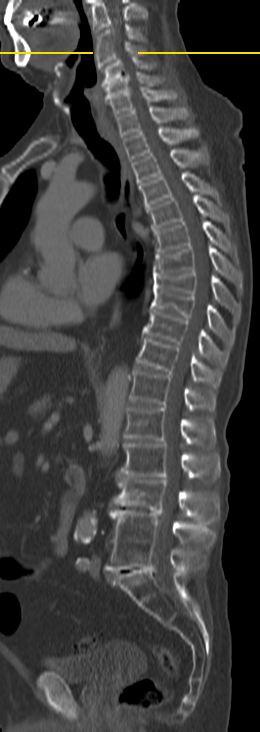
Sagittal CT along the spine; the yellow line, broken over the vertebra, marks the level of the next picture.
The slice is at C4.
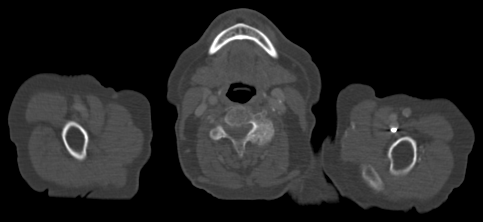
Transverse CT slice, bone window.
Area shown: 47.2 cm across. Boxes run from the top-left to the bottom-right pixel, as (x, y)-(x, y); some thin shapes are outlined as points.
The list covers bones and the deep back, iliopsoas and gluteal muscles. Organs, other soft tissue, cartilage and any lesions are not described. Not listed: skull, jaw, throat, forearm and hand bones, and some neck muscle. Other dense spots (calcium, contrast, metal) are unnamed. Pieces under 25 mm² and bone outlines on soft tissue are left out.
[{"structure": "C4", "location": "outline (237, 106) (252, 114) (265, 111) (266, 119) (272, 124) (271, 139) (263, 143) (247, 140) (238, 160) (237, 149) (229, 137) (213, 139) (210, 136) (210, 131) (218, 131) (218, 126) (233, 140) (242, 140) (252, 130) (251, 122) (240, 125) (224, 122) (227, 111)"}, {"structure": "left humerus", "location": "(387, 136)-(417, 177)"}, {"structure": "right humerus", "location": "(62, 120)-(88, 161)"}, {"structure": "left scapula", "location": "(363, 167)-(383, 190)"}]